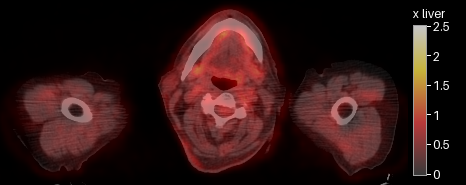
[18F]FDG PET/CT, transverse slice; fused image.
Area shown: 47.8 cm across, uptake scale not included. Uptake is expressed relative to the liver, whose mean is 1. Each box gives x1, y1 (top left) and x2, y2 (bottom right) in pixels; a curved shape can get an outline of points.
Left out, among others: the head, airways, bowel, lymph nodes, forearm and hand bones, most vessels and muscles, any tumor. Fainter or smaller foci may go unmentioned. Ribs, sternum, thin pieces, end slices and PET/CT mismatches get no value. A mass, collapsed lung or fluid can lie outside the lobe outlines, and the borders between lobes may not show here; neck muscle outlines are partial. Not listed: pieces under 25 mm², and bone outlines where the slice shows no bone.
Level of the middle cervical spine.
The left humerus is at x1=332 y1=96 x2=356 y2=123, mean uptake 0.4 times the liver's. The right humerus is at x1=61 y1=97 x2=91 y2=121, mean uptake 0.2 times the liver's. The cervical vertebrae (parts of two levels) are at outline 225,92 232,96 234,105 230,107 216,103 212,106 213,112 221,118 227,118 237,110 245,115 240,118 231,117 224,122 221,129 217,129 214,116 204,111 201,103 207,94 214,100 and x1=238 y1=108 x2=244 y2=111.